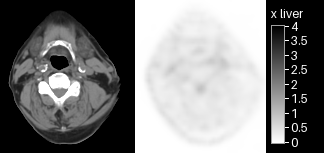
18F-FDG PET/CT, axial view; left: CT; right: PET, darker meaning more uptake.
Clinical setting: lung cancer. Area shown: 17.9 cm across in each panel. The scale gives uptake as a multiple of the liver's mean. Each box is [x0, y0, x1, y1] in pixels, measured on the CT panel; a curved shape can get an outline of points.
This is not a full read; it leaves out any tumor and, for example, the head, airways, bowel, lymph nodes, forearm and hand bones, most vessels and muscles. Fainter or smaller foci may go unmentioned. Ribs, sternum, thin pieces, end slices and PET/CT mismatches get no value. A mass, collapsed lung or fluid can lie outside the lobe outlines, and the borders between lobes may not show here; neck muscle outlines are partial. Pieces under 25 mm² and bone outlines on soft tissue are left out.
The slice passes through the middle of the neck.
Anatomy and uptake:
- Cervical vertebrae (parts of two levels): [49, 73, 67, 86] and [63, 81, 69, 87] and outline 40,82 44,82 57,98 64,96 76,82 79,85 78,94 68,96 61,106 58,106 47,93 39,92 and [50, 82, 55, 87]